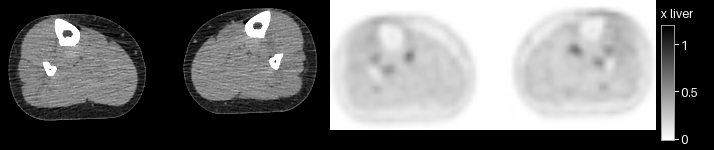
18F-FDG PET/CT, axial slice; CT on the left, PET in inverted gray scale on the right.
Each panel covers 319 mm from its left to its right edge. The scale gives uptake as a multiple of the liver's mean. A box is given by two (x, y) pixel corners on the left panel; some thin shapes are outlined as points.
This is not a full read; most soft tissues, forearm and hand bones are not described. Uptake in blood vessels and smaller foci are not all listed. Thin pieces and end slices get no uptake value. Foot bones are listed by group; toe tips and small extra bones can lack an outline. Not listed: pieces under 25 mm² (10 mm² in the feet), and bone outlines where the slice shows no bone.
The slice passes through the lower legs.
Left fibula: (269, 53)-(282, 69). Right fibula at (43, 61)-(56, 75). The left tibia is at (245, 11)-(270, 38), mean uptake 0.1 times the liver's. The right tibia is at (54, 18)-(79, 46), mean uptake 0.1 times the liver's.